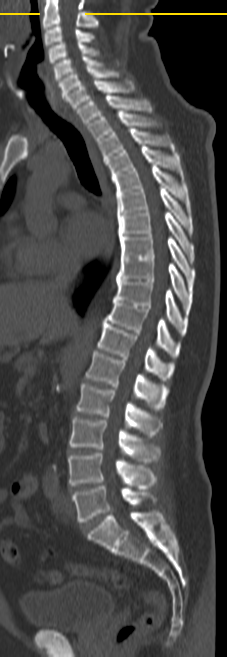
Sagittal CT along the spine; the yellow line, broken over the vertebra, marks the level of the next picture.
The line runs through the body of C2.
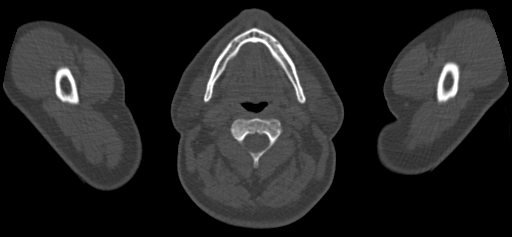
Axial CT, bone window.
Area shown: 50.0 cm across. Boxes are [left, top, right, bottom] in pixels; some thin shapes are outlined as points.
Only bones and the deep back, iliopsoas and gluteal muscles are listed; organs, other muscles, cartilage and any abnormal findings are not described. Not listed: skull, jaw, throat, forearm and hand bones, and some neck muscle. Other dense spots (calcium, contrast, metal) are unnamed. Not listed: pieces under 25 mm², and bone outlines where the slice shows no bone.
C2: [231, 119, 280, 143] and [252, 153, 261, 166]. Left humerus: [437, 60, 460, 103]. Right humerus at [54, 64, 78, 104].